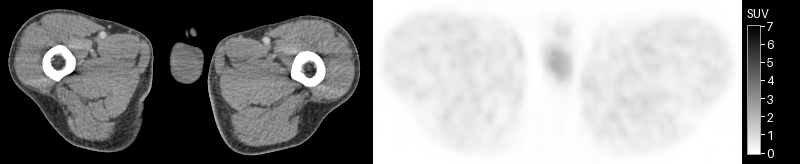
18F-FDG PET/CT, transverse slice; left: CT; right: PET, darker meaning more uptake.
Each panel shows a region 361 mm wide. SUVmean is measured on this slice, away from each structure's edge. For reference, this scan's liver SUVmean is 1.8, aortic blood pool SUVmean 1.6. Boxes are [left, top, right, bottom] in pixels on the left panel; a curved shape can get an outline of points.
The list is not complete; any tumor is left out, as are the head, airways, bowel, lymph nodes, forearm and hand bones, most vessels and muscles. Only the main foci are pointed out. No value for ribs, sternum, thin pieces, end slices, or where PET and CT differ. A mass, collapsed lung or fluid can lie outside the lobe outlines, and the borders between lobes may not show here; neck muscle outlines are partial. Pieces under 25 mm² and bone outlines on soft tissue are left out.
Upper thighs.
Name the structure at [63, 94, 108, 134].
Right gluteus maximus, SUVmean 0.6.
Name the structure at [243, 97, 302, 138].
Left gluteus maximus, SUVmean 0.6.
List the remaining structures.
Right femur: [43, 45, 75, 80]; SUVmean 0.6
Left femur: [291, 51, 325, 86]; SUVmean 0.6